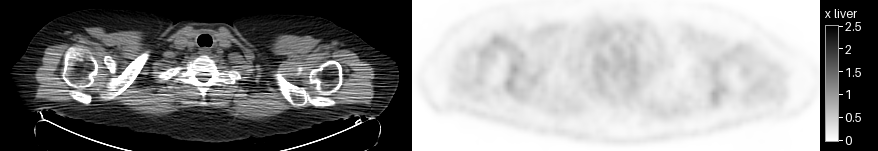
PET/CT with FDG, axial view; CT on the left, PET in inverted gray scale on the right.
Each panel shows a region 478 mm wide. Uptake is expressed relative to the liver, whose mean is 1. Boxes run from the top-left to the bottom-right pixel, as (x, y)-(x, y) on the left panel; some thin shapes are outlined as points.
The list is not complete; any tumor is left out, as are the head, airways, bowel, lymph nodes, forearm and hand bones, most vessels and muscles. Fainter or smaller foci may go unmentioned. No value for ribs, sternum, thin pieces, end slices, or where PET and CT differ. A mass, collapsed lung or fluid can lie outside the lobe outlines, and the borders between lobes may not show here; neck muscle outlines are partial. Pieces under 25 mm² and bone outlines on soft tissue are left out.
The slice passes through the thoracic inlet.
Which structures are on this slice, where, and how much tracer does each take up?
[{"structure": "left thyroid lobe", "location": "(212, 33)-(220, 41)"}, {"structure": "right thyroid lobe", "location": "(191, 31)-(202, 45)"}, {"structure": "left deep back muscles", "location": "(209, 87)-(229, 105)", "uptake": "mean uptake 0.4 times the liver's"}, {"structure": "right deep back muscles", "location": "(175, 86)-(197, 103)", "uptake": "mean uptake 0.4 times the liver's"}, {"structure": "left clavicle", "location": "(278, 75)-(307, 103)"}, {"structure": "right clavicle", "location": "outline (141, 56) (145, 57) (144, 61) (132, 81) (119, 93) (107, 95) (107, 88) (100, 86) (101, 83) (121, 75)", "uptake": "mean uptake 0.5 times the liver's"}, {"structure": "left humerus", "location": "(311, 61)-(342, 95)", "uptake": "mean uptake 0.3 times the liver's"}, {"structure": "right humerus", "location": "(64, 49)-(97, 89)", "uptake": "mean uptake 0.3 times the liver's"}, {"structure": "left scapula", "location": "(307, 93)-(332, 105)"}, {"structure": "right scapula", "location": "(71, 89)-(90, 102) and (105, 58)-(114, 72)"}, {"structure": "vertebrae (parts of two levels)", "location": "(194, 56)-(211, 63) and (175, 62)-(234, 92) and (200, 65)-(207, 68)"}, {"structure": "right rib", "location": "(160, 70)-(173, 79)"}]